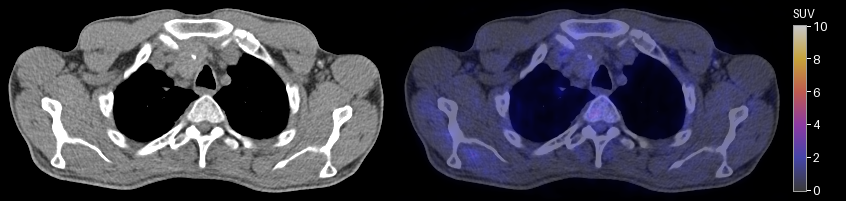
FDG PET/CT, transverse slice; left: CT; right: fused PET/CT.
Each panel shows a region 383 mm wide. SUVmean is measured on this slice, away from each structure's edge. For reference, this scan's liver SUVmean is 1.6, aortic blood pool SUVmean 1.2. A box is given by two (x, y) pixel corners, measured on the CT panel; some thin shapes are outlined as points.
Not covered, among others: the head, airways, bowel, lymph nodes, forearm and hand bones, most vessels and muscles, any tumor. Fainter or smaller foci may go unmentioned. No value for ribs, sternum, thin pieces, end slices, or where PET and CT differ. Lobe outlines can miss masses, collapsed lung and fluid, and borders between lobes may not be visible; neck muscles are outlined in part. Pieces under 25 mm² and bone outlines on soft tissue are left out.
Thoracic level.
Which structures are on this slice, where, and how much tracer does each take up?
Left upper lobe, (214, 54)-(287, 138), SUVmean 0.4, well below the liver. Right upper lobe, (114, 65)-(192, 140), SUVmean 0.6, well below the liver. The left deep back muscles are at (208, 142)-(238, 164), SUVmean 0.8. The right deep back muscles are at (165, 142)-(197, 164), SUVmean 0.9. The right clavicle is at (160, 35)-(176, 47). Left scapula, outline (344, 106) (351, 108) (351, 115) (339, 127) (338, 138) (328, 156) (334, 174) (321, 177) (326, 157) (310, 150) (276, 168) (280, 162) (307, 148) (321, 148) (332, 133) (333, 112), SUVmean 0.8. Right scapula, outline (46, 97) (59, 102) (60, 121) (66, 134) (95, 147) (106, 159) (85, 144) (66, 143) (60, 150) (64, 167) (52, 164) (57, 140) (52, 129) (53, 118) (42, 107) (42, 99), SUVmean 1.0. Sternum at (164, 19)-(231, 39). Vertebrae (parts of two levels) (188, 96)-(223, 121) and (171, 127)-(198, 147) and (211, 128)-(221, 132) and outline (221, 131) (223, 133) (216, 136) (207, 145) (204, 151) (204, 164) (201, 166) (199, 164) (201, 148) (198, 141) (188, 134) (197, 133) (199, 136) (209, 136) (211, 133) (220, 133) and (225, 139)-(237, 147): SUVmean 1.9. Right ribs: (124, 45)-(149, 78) and (101, 93)-(112, 116) and outline (185, 116) (186, 124) (168, 143) (150, 152) (141, 153) (148, 144) (177, 126) and (108, 130)-(126, 147). Left ribs at outline (250, 35) (266, 51) (272, 66) (264, 59) (251, 55) (242, 47) (250, 43) (247, 38) and (287, 85)-(298, 112) and (224, 119)-(253, 147) and (274, 130)-(294, 146).